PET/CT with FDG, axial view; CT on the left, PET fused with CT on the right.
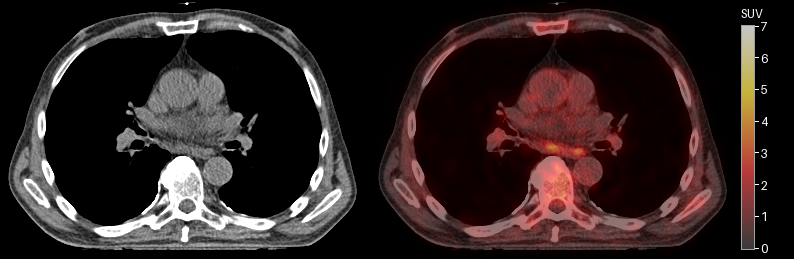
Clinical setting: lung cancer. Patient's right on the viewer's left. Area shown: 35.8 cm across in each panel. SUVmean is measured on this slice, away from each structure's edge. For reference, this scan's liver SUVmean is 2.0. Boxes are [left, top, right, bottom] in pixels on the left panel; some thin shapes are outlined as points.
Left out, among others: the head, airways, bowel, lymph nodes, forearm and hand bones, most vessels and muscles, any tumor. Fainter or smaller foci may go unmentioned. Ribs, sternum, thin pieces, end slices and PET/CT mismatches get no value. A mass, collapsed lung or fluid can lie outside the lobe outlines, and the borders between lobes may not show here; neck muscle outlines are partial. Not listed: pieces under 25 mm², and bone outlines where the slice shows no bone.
The slice passes through the chest.
On this slice:
- Left lower lobe: [219, 121, 319, 215]; SUVmean 0.3, well below the liver
- Right lower lobe: [45, 112, 168, 225]; SUVmean 0.3, well below the liver
- Right middle lobe: [48, 72, 147, 132]; SUVmean 0.3, well below the liver
- Left upper lobe: [186, 32, 318, 139]; SUVmean 0.2, well below the liver
- Right upper lobe: [66, 35, 182, 95]; SUVmean 0.2, well below the liver
- Left atrium: [180, 124, 191, 131]
- Aorta: [159, 70, 194, 106] and [205, 156, 231, 185]; SUVmean 1.4, below the liver
- Pulmonary artery: [197, 72, 224, 106] and [243, 136, 251, 146]; SUVmean 1.3, below the liver
- Left deep back muscles: [191, 223, 234, 239]; SUVmean 0.8
- Right deep back muscles: [140, 221, 181, 239]; SUVmean 0.8
- Left scapula: outline 336,189 340,190 339,197 326,209 304,221 304,218 329,193
- Right scapula: [24, 179, 48, 205]
- Sternum: [161, 19, 199, 34]
- Vertebrae (parts of two levels): [151, 156, 224, 228] and [182, 226, 188, 240]; SUVmean 2.3
- Right ribs: [52, 49, 82, 88] and [38, 113, 45, 139] and [43, 161, 53, 185] and outline 157,194 161,197 165,194 167,202 153,210 154,215 148,223 116,236 105,236 95,229 141,220 and [57, 196, 76, 220]
- Left ribs: [305, 70, 319, 106] and [319, 130, 327, 155] and [311, 169, 322, 189] and [291, 198, 307, 215] and [222, 209, 273, 228]
A focus of increased uptake lies in the chest, near the midline, at [175, 143, 190, 151]; peak SUV 4.1 in this picture.